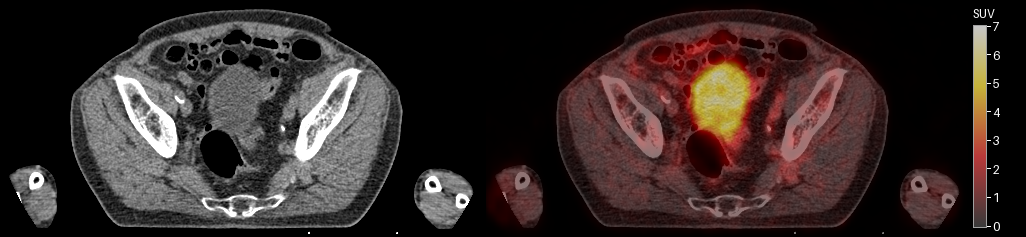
PET/CT with FDG, transverse slice; CT on the left, PET fused with CT on the right.
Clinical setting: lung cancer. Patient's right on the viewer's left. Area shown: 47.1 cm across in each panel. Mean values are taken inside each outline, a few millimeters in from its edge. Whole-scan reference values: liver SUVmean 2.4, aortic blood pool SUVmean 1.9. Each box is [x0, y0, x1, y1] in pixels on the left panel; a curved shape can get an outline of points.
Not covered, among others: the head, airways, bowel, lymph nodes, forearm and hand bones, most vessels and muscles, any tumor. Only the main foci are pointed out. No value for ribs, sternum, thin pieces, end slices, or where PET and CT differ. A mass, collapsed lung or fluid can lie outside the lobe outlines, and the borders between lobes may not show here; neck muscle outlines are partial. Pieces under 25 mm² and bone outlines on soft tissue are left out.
Pelvic level.
Anatomy and uptake:
Urinary bladder: [217, 75, 251, 99]; peak SUV 6.5 in this picture
Left iliac artery: [289, 94, 297, 106]
Right external iliac artery: [175, 89, 183, 102]
Left external iliac vein: [283, 103, 294, 119]
Right external iliac vein: [181, 98, 191, 114]
Left gluteus maximus: outline 370,143 374,147 373,156 365,176 345,203 305,213 286,214 281,211 284,201 308,191 324,178 345,168; SUVmean 0.6
Right gluteus maximus: [98, 155, 202, 213]; SUVmean 0.6
Left gluteus medius: outline 374,83 382,86 383,102 379,130 373,142 367,143 353,159 318,170 321,158 332,144 363,114 367,94; SUVmean 0.6
Right gluteus medius: outline 92,89 99,94 105,116 115,130 136,154 154,163 160,169 159,173 149,173 96,153 90,142 86,111 86,95; SUVmean 0.6
Left gluteus minimus: outline 361,77 371,78 373,85 369,87 359,114 336,139 326,142 327,134 349,108; SUVmean 0.7
Right gluteus minimus: outline 103,83 112,84 123,113 145,138 149,150 133,143 112,119 104,102; SUVmean 0.6
Left iliopsoas: [297, 60, 349, 110]; SUVmean 0.7
Right iliopsoas: outline 124,66 134,67 153,80 168,84 174,92 174,108 164,111 158,106 137,80 121,73; SUVmean 0.7
Left ilium: [297, 67, 360, 160]; SUVmean 1.1
Right ilium: [115, 75, 176, 157]; SUVmean 0.9
Sacrum: [202, 195, 284, 216]; SUVmean 0.5
Increased uptake in or close to the urinary bladder lies at [206, 64, 262, 136]; peak SUV 6.6 in this picture.